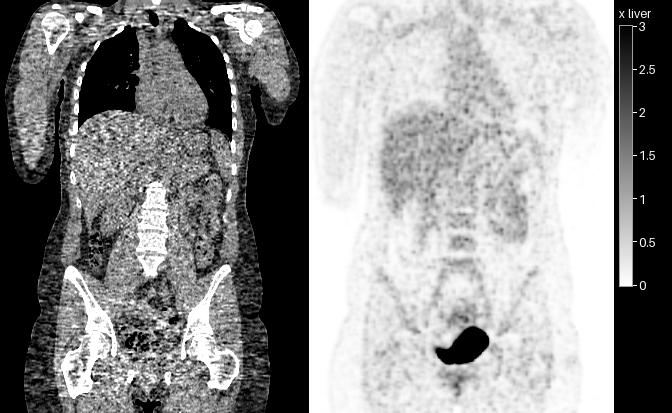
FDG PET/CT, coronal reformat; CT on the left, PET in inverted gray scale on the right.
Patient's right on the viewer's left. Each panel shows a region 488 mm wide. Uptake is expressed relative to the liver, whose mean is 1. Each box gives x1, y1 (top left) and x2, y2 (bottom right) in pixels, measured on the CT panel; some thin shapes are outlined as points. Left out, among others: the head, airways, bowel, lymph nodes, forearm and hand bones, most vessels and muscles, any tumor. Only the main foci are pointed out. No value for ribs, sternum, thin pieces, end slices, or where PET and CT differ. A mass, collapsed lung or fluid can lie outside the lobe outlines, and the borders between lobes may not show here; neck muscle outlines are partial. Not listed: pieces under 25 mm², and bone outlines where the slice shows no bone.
The plane lies in the middle of the trunk.
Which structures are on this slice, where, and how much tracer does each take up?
Outlined structures:
Left adrenal gland: x1=176 y1=161 x2=181 y2=173
Urinary bladder: x1=155 y1=338 x2=171 y2=356 and x1=140 y1=354 x2=150 y2=359; peak over 3 x liver, where the scale ends
Right kidney: x1=100 y1=199 x2=118 y2=236
Liver: x1=75 y1=111 x2=160 y2=229; mean uptake on this slice 1.0 times the whole liver's mean
Left lower lobe: x1=205 y1=111 x2=231 y2=140; mean uptake 0.1 times the liver's
Right lower lobe: x1=78 y1=97 x2=134 y2=126; mean uptake 0.5 times the liver's
Right middle lobe: x1=79 y1=75 x2=137 y2=103; mean uptake 0.3 times the liver's
Left upper lobe: x1=171 y1=21 x2=230 y2=113; mean uptake 0.2 times the liver's
Right upper lobe: x1=85 y1=26 x2=137 y2=75; mean uptake 0.3 times the liver's
Pancreas: x1=181 y1=160 x2=209 y2=181; mean uptake 0.6 times the liver's
Spleen: x1=211 y1=133 x2=230 y2=179
Stomach: x1=177 y1=132 x2=207 y2=154; mean uptake 0.6 times the liver's; within 1 cm of its outline or inside it: peak uptake 2.0 times the liver's mean
Myocardium: outline 187,85 195,85 201,89 208,103 205,118 195,125 181,125 174,121 170,110 172,107 175,113 185,122 192,122 201,115 203,109 201,98 192,88 187,88
Left atrium: x1=153 y1=75 x2=184 y2=106; mean uptake 0.8 times the liver's
Right atrium: x1=135 y1=82 x2=161 y2=115; mean uptake 0.8 times the liver's
Left ventricle: x1=173 y1=88 x2=202 y2=121; mean uptake 0.7 times the liver's
Aorta: x1=161 y1=144 x2=175 y2=179 and x1=154 y1=45 x2=174 y2=62; mean uptake 0.8 times the liver's
Right iliac artery: x1=123 y1=284 x2=128 y2=293
Left iliac vein: x1=159 y1=264 x2=169 y2=276 and x1=176 y1=294 x2=182 y2=312
Right iliac vein: x1=127 y1=261 x2=139 y2=285 and x1=117 y1=293 x2=126 y2=315
Inferior vena cava: x1=131 y1=161 x2=147 y2=185 and x1=142 y1=114 x2=153 y2=129; mean uptake 0.7 times the liver's
Pulmonary artery: x1=156 y1=56 x2=180 y2=68; mean uptake 0.9 times the liver's
Left gluteus maximus: x1=219 y1=398 x2=230 y2=412; mean uptake 0.2 times the liver's
Left gluteus medius: x1=215 y1=274 x2=239 y2=348; mean uptake 0.2 times the liver's
Right gluteus medius: x1=54 y1=281 x2=77 y2=352; mean uptake 0.3 times the liver's
Left gluteus minimus: x1=209 y1=300 x2=223 y2=348; mean uptake 0.3 times the liver's
Right gluteus minimus: x1=70 y1=294 x2=86 y2=346; mean uptake 0.4 times the liver's
Left iliopsoas: x1=167 y1=209 x2=213 y2=309; mean uptake 0.2 times the liver's
Right iliopsoas: outline 132,209 136,209 138,220 135,227 137,241 133,252 133,264 126,277 126,283 116,309 112,315 107,315 88,288 81,271 84,269 96,280 103,282 113,246 123,226 129,219; mean uptake 0.3 times the liver's
Left ilium and acetabulum: outline 224,264 227,264 230,270 220,280 208,303 208,326 212,333 210,337 197,336 192,340 188,340 184,346 185,356 181,359 181,346 187,329 188,313 205,295 214,274; mean uptake 0.6 times the liver's
Left inferior pubic (ischiopubic) ramus: x1=163 y1=371 x2=170 y2=384
Right ilium and acetabulum: outline 70,265 81,274 87,288 109,318 114,340 116,341 116,353 114,356 111,353 112,347 108,345 100,334 88,334 85,330 88,320 85,300 77,287 65,277 66,268; mean uptake 0.6 times the liver's
Right inferior pubic (ischiopubic) ramus: x1=127 y1=371 x2=133 y2=383
Left clavicle: x1=211 y1=4 x2=245 y2=14; mean uptake 0.4 times the liver's
Right clavicle: x1=87 y1=6 x2=101 y2=14
Left femur: x1=188 y1=334 x2=238 y2=389; mean uptake 0.4 times the liver's
Right femur: x1=61 y1=331 x2=108 y2=397; mean uptake 0.5 times the liver's
Left humerus: x1=245 y1=16 x2=261 y2=37; mean uptake 0.3 times the liver's
Right humerus: x1=41 y1=12 x2=69 y2=55; mean uptake 0.3 times the liver's
Left scapula: x1=224 y1=12 x2=252 y2=43 and x1=246 y1=6 x2=261 y2=15; mean uptake 0.5 times the liver's
Right scapula: x1=75 y1=12 x2=83 y2=21 and x1=52 y1=4 x2=59 y2=11
Vertebrae (parts of six levels): x1=151 y1=0 x2=161 y2=3 and x1=149 y1=180 x2=161 y2=185 and x1=142 y1=189 x2=166 y2=208 and x1=138 y1=211 x2=167 y2=230 and x1=136 y1=233 x2=166 y2=252 and x1=137 y1=256 x2=163 y2=274; mean uptake 0.9 times the liver's
Right ribs: x1=112 y1=25 x2=123 y2=36 and x1=94 y1=41 x2=98 y2=49 and x1=81 y1=63 x2=86 y2=71 and x1=77 y1=76 x2=81 y2=84 and x1=74 y1=89 x2=78 y2=99 and x1=74 y1=104 x2=77 y2=112 and x1=73 y1=122 x2=76 y2=132 and x1=70 y1=145 x2=73 y2=156 and x1=70 y1=171 x2=74 y2=182 and x1=76 y1=198 x2=80 y2=205
Left ribs: x1=188 y1=22 x2=199 y2=30 and x1=210 y1=35 x2=217 y2=43 and x1=223 y1=53 x2=227 y2=61 and x1=228 y1=69 x2=231 y2=78 and x1=231 y1=85 x2=234 y2=93 and x1=231 y1=100 x2=234 y2=110 and x1=232 y1=119 x2=234 y2=129 and x1=231 y1=139 x2=234 y2=151 and x1=232 y1=164 x2=234 y2=173 and x1=226 y1=190 x2=230 y2=200
Increased uptake in or close to the urinary bladder lies at x1=126 y1=327 x2=179 y2=364; peak over 3 x liver, where the scale ends. The bladder's area of uptake on PET is larger than its outline on the CT.